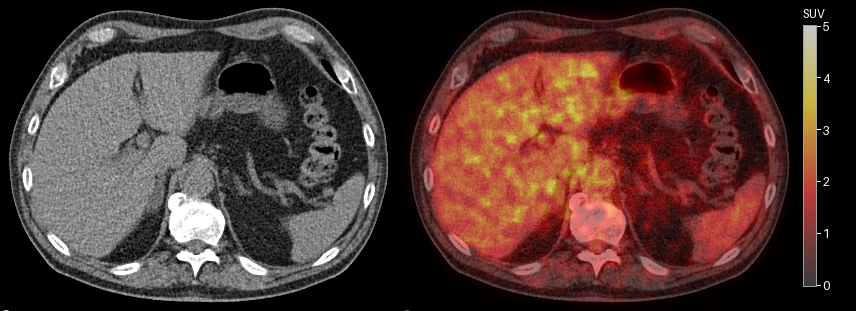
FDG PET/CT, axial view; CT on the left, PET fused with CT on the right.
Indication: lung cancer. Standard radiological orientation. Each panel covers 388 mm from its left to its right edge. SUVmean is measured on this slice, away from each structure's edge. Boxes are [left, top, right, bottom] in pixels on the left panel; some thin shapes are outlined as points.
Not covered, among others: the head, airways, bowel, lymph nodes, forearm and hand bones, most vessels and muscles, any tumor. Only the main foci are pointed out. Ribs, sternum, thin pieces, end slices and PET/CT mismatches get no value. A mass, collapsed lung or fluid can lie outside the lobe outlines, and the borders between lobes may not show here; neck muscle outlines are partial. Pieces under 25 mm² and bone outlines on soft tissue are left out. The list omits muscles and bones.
Abdomen.
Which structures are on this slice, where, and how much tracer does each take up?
| Structure | Location | Uptake |
|---|---|---|
| left adrenal | [235, 176, 250, 195] | - |
| right adrenal | [148, 176, 164, 210] | - |
| liver | [31, 51, 218, 256] | mean SUV 2.3 |
| upper lobe of the left lung | [324, 62, 334, 76] | - |
| spleen | [281, 173, 364, 261] | mean SUV 1.7, below the liver |
| stomach with its contents | [205, 59, 289, 132] | mean SUV 1.2, below the liver |
| aorta | [181, 165, 214, 196] | mean SUV 2.5, similar to the liver |
| IVC | [153, 159, 169, 175] | - |
| portal or splenic vein | [121, 131, 149, 161] and [278, 186, 284, 202] | - |